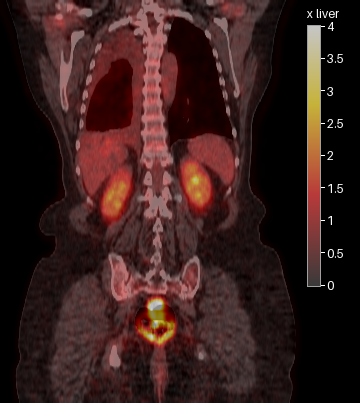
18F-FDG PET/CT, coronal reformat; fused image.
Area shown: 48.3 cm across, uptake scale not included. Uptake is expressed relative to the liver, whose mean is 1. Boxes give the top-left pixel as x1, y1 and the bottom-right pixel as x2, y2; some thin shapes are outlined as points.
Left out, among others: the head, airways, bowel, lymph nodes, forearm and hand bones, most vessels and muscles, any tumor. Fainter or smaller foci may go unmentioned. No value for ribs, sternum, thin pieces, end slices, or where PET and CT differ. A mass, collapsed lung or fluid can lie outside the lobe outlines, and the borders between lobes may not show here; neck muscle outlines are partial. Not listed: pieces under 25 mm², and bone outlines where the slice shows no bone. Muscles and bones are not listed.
The plane lies in the back part of the trunk.
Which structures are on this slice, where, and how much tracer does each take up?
[{"structure": "left kidney", "location": "x1=180 y1=156 x2=209 y2=205", "uptake": "mean uptake 2.0 times the liver's"}, {"structure": "right kidney", "location": "x1=103 y1=166 x2=132 y2=215", "uptake": "mean uptake 1.8 times the liver's"}, {"structure": "liver", "location": "x1=80 y1=144 x2=127 y2=193", "uptake": "here 1.0 times the whole liver's mean"}, {"structure": "left lower lobe", "location": "x1=168 y1=37 x2=231 y2=143", "uptake": "mean uptake 0.3 times the liver's"}, {"structure": "right lower lobe", "location": "x1=86 y1=66 x2=132 y2=130", "uptake": "mean uptake 0.5 times the liver's"}, {"structure": "left upper lobe", "location": "x1=170 y1=19 x2=210 y2=52", "uptake": "mean uptake 0.2 times the liver's"}, {"structure": "right upper lobe", "location": "x1=110 y1=56 x2=127 y2=71"}, {"structure": "spleen", "location": "x1=188 y1=134 x2=233 y2=183", "uptake": "mean uptake 0.9 times the liver's"}, {"structure": "aorta", "location": "x1=162 y1=53 x2=178 y2=102", "uptake": "mean uptake 0.8 times the liver's"}]
On PET there is increased uptake at x1=188 y1=175 x2=204 y2=202 and x1=189 y1=166 x2=194 y2=171, in or next to the left kidney (brightest of these: peak uptake 3.5 times the liver's mean). Increased uptake in or close to the right kidney lies at x1=107 y1=181 x2=124 y2=199 and x1=114 y1=200 x2=120 y2=208; brightest of these: peak uptake 2.4 times the liver's mean.
There is also increased uptake at x1=139 y1=300 x2=173 y2=343 (peak above 4 times the liver's mean, the top of the scale).